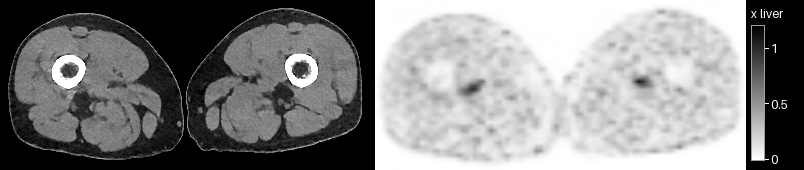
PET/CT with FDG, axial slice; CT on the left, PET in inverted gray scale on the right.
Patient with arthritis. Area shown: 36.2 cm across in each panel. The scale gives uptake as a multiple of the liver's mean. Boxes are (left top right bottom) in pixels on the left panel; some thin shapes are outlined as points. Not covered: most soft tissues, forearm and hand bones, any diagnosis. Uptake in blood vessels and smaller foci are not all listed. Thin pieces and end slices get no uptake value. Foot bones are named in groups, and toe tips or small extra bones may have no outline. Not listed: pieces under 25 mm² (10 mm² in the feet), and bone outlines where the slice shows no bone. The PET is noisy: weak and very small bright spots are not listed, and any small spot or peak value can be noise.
Thigh level.
Outlined structures:
- Left femur: (285 53 318 87); mean uptake 0.1 times the liver's
- Right femur: (52 53 86 88); mean uptake 0.1 times the liver's